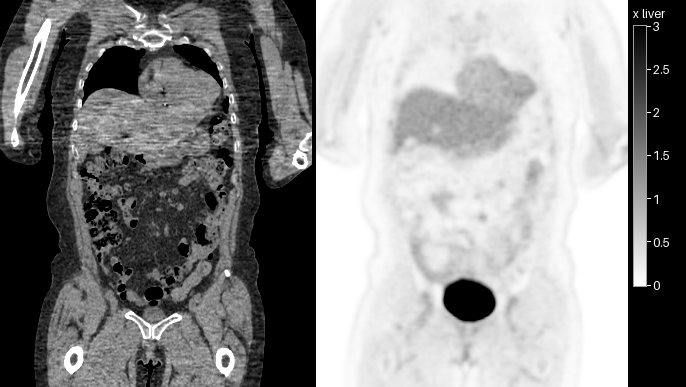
FDG PET/CT, coronal view; left: CT; right: PET, darker meaning more uptake.
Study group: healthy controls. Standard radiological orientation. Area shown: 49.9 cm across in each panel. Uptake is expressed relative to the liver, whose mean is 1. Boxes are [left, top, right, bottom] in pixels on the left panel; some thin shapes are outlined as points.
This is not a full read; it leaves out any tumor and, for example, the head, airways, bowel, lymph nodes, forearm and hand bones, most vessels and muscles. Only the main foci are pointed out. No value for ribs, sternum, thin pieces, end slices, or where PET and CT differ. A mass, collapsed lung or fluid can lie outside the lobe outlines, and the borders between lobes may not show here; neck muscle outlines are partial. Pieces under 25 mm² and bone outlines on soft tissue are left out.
The plane lies in the front part of the trunk.
[{"structure": "bladder", "location": "[143, 308, 164, 320]", "uptake": "peak above the display maximum of 3 x liver"}, {"structure": "gallbladder", "location": "[90, 147, 103, 154]"}, {"structure": "liver", "location": "[76, 89, 201, 165]", "uptake": "mean uptake on this slice 1.0 times the whole liver's mean"}, {"structure": "middle lobe of the right lung", "location": "[83, 66, 135, 99]", "uptake": "about 0.2 x liver"}, {"structure": "upper lobe of the left lung", "location": "outline 178,45 190,45 203,50 209,61 216,66 221,85 209,72 203,71 175,52 174,48 and [222, 100, 228, 112]", "uptake": "about 0.2 x liver"}, {"structure": "upper lobe of the right lung", "location": "[95, 48, 142, 71]", "uptake": "about 0.2 x liver"}, {"structure": "stomach with its contents", "location": "[135, 129, 209, 169]", "uptake": "about 0.4 x liver"}, {"structure": "heart muscle", "location": "[185, 70, 217, 103]", "uptake": "about 0.9 x liver"}, {"structure": "right atrium", "location": "[141, 75, 143, 80]"}, {"structure": "left ventricle", "location": "[196, 78, 212, 97]", "uptake": "about 1.0 x liver"}, {"structure": "right ventricle", "location": "[155, 60, 208, 109]", "uptake": "about 0.8 x liver"}, {"structure": "left external iliac or femoral artery", "location": "[193, 293, 199, 301]"}, {"structure": "right external iliac or femoral artery", "location": "[105, 289, 111, 298]"}, {"structure": "left external iliac or femoral vein", "location": "[188, 299, 195, 311]"}, {"structure": "right external iliac or femoral vein", "location": "[110, 296, 116, 311]"}, {"structure": "left iliopsoas muscle", "location": "[197, 277, 221, 348]", "uptake": "about 0.4 x liver"}, {"structure": "right iliopsoas muscle", "location": "[82, 276, 106, 335]", "uptake": "about 0.4 x liver"}, {"structure": "left pubis", "location": "[152, 314, 181, 339]", "uptake": "about 0.7 x liver"}, {"structure": "left iliac bone", "location": "[225, 270, 229, 276]"}, {"structure": "right pubis", "location": "outline 129,311 148,322 150,327 149,338 143,338 140,327 134,321 124,316", "uptake": "about 0.8 x liver"}, {"structure": "right clavicle", "location": "[130, 9, 141, 21]"}, {"structure": "left femur", "location": "[216, 347, 233, 376]", "uptake": "about 0.3 x liver"}, {"structure": "right femur", "location": "[64, 346, 82, 373]", "uptake": "about 0.3 x liver"}, {"structure": "left humerus", "location": "[299, 132, 311, 151]", "uptake": "about 0.3 x liver"}, {"structure": "right humerus", "location": "outline 48,18 50,25 42,53 15,118 14,107 18,85 29,59 35,37 43,22 and [11, 128, 17, 146]", "uptake": "about 0.3 x liver"}, {"structure": "sternum", "location": "[139, 29, 167, 49]"}, {"structure": "right ribs", "location": "[98, 48, 104, 56] and [86, 63, 92, 71] and [80, 81, 83, 87] and [77, 100, 81, 107] and [72, 120, 76, 129] and [72, 145, 76, 154]"}, {"structure": "left ribs", "location": "[183, 37, 187, 42] and [204, 48, 209, 55] and [216, 63, 221, 69] and [222, 78, 226, 87] and [229, 94, 232, 103] and [230, 114, 234, 122] and [235, 142, 238, 151]"}]
On PET there is increased uptake at [127, 279, 178, 321], in or next to the bladder (peak above the display maximum of 3 x liver). The bladder's uptake reaches beyond its CT outline.